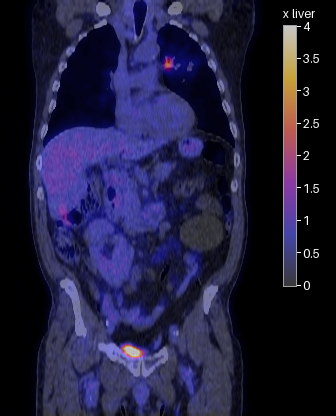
18F-FDG PET/CT, coronal reformat; fused image.
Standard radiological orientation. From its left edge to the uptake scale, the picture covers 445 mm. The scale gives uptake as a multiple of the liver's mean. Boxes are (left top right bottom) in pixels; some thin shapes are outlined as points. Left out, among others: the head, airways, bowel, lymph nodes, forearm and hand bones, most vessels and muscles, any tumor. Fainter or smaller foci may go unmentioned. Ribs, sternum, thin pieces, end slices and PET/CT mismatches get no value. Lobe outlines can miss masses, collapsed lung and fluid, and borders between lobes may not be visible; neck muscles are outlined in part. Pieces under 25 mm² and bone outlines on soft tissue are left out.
The plane lies in the middle of the trunk.
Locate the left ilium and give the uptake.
At (203 285 217 312); mean uptake 0.4 times the liver's.
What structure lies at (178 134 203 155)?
Stomach, mean uptake 0.9 times the liver's.
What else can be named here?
Right gluteus minimus: (65 297 72 327)
Left pubic bone: (142 347 167 377); mean uptake 0.5 times the liver's
Right middle lobe: (51 88 114 121); mean uptake 0.2 times the liver's
Right thyroid lobe: (124 0 133 24)
Left upper lobe: (158 25 220 115); mean uptake 0.2 times the liver's
Left femoral vein: (180 363 182 368)
Left iliopsoas: (181 294 207 365); mean uptake 0.3 times the liver's
Right ventricle: (143 128 153 137)
Right clavicle: (97 3 109 15); mean uptake 0.3 times the liver's
Myocardium: outline 161,94 178,94 193,109 195,116 193,127 188,133 184,133 183,137 154,137 148,127 147,122 152,122 159,131 182,131 189,124 189,113 186,112 184,106 180,102 175,102 174,99 157,102; mean uptake 0.6 times the liver's
Right lower lobe: outline 60,116 89,116 90,119 103,119 104,122 113,122 113,124 108,124 107,127 95,127 94,124 71,124 70,127 58,130 57,133 53,134 53,137 49,137 44,143 49,122 51,119 59,119
Right iliac artery: (106 319 110 324)
Right upper lobe: (58 25 119 93); mean uptake 0.2 times the liver's
Right ilium: outline 64,278 68,278 68,281 74,285 85,334 76,334 76,316 73,303 70,294 60,284 60,282 64,281; mean uptake 0.5 times the liver's
Portal and splenic vein: (109 169 131 184) and (107 153 118 162) and (153 181 157 190)
Right ribs: (95 22 105 27) and (78 34 86 40) and (67 47 73 55) and (59 63 65 71) and (53 81 58 90) and (48 100 55 112) and (41 125 47 140) and (37 156 41 168) and (37 191 41 196)
Pancreas: (116 185 138 221) and (153 163 175 180); mean uptake 0.8 times the liver's
Right iliopsoas: (81 300 103 346) and (73 353 91 371); mean uptake 0.3 times the liver's
Left lower lobe: (197 100 234 146); mean uptake 0.1 times the liver's
Left ventricle: (147 100 188 130); mean uptake 0.7 times the liver's
Right atrium: (114 103 146 137); mean uptake 0.7 times the liver's
Aorta: (135 41 159 62) and (139 106 145 115); mean uptake 0.7 times the liver's
Left thyroid lobe: (145 0 153 24)
Right iliac or femoral vein: (106 325 113 334)
Left ribs: (170 22 181 27) and (189 34 196 40) and (201 47 209 52) and (208 63 215 71) and (218 81 223 93) and (222 100 229 115) and (230 122 236 137) and (234 153 239 168) and (231 181 237 187)
Right pubic bone: (99 344 140 374); mean uptake 0.6 times the liver's
Left gluteus minimus: (211 300 214 306)
Left external iliac or femoral artery: (169 325 178 334)
Left external iliac or femoral vein: (169 335 177 343)
Urinary bladder: (121 344 148 356); peak over 4 x liver, where the scale ends
Pulmonary artery: (128 66 155 87); mean uptake 0.7 times the liver's
Liver: (42 128 160 218); here 1.0 times the whole liver's mean
Left clavicle: (169 3 181 15)
There is a focus of increased uptake in the chest, left of the midline, next to the left upper lobe (peak uptake 2.7 times the liver's mean), at (164 56 171 71).